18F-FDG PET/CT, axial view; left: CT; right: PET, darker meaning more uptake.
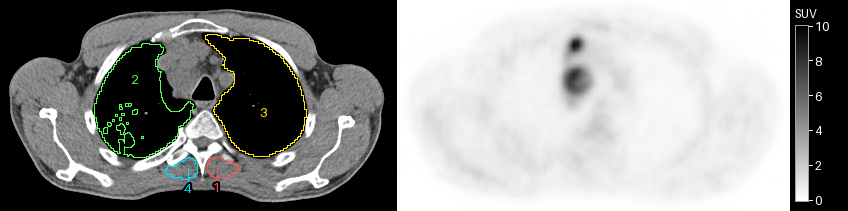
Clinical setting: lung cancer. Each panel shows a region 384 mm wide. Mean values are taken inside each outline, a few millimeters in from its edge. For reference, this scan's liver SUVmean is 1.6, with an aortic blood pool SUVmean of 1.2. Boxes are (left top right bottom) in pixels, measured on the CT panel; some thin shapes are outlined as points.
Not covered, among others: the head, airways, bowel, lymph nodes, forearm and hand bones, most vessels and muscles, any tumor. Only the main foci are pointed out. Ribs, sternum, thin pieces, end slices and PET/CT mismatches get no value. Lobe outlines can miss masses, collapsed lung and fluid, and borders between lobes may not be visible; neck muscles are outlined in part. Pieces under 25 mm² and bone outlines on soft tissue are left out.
Chest.
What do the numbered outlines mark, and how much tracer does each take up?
1: left deep back muscles, SUVmean 0.9
2: right upper lobe, SUVmean 0.6, well below the liver
3: left upper lobe, SUVmean 0.4, well below the liver
4: right deep back muscles, SUVmean 1.1
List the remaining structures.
Left scapula: outline 342,115 349,116 354,122 341,131 337,147 319,167 319,175 327,182 316,187 309,180 301,179 277,189 279,181 305,174 318,165 337,141 338,118; SUVmean 1.0
Right scapula: outline 43,108 56,111 56,135 70,157 106,174 112,180 110,184 102,183 84,170 76,171 69,180 56,174 67,167 68,158 54,139 52,122 40,115; SUVmean 1.1
Sternum: (169 19 226 37)
Vertebrae (parts of two levels): (185 111 221 137) and (168 140 195 163) and (210 143 218 148) and (188 146 221 173); SUVmean 1.8
Right ribs: (94 47 123 83) and (85 112 95 133) and outline 181,129 184,131 185,140 166,159 149,167 134,168 139,161 157,154 173,143 and (101 149 120 165)
Left ribs: (258 37 297 74) and (305 115 314 136) and (273 152 294 165)
An area of increased uptake lies in the chest, right of the midline, next to the right upper lobe and the sternum, covering (164 35 195 104); peak SUV 9.5 in this picture.